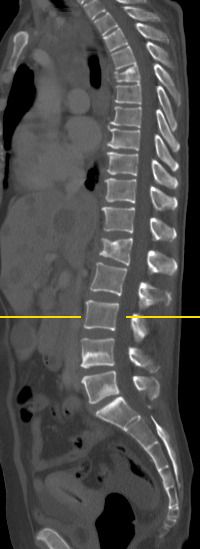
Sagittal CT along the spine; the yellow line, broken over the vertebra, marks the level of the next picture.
Level: L3.
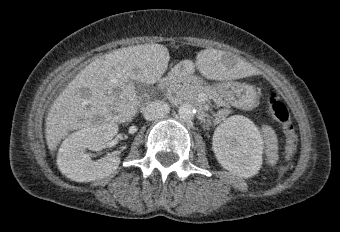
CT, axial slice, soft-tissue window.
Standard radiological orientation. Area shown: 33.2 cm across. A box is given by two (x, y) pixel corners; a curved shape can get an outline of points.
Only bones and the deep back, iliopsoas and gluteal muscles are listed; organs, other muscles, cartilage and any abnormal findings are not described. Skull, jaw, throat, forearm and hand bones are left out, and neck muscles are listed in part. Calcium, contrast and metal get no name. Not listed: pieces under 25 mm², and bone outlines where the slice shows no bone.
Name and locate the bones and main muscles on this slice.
L3 vertebra: outline (168, 119) (187, 130) (190, 163) (210, 175) (191, 172) (182, 178) (176, 171) (171, 171) (162, 180) (158, 167) (153, 167) (144, 177) (140, 166) (124, 166) (124, 162) (145, 157) (151, 129). Left deep back muscles at (169, 176)-(226, 213). The right deep back muscles are at (99, 173)-(158, 210). The left psoas is at (193, 134)-(206, 164). Right psoas: (130, 131)-(142, 156).